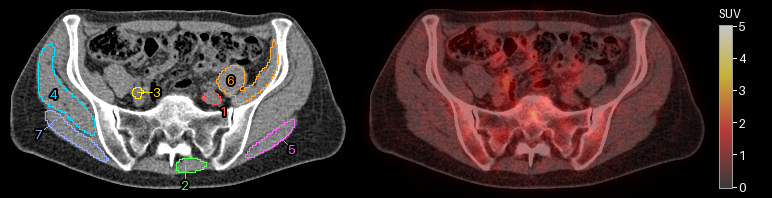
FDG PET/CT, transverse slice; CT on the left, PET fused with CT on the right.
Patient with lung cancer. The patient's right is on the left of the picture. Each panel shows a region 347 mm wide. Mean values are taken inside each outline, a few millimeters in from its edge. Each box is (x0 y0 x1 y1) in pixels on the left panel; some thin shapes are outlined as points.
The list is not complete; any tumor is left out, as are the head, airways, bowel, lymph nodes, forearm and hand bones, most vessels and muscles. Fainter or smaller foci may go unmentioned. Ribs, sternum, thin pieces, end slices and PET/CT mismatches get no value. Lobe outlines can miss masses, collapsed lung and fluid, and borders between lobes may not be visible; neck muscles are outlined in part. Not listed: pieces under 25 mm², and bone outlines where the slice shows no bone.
Pelvic level.
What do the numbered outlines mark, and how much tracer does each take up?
1: left iliac vein
2: left deep back muscles, SUVmean 0.7
3: right iliac vein
4: right gluteus medius, SUVmean 0.6
5: left gluteus maximus, SUVmean 0.6
6: left iliopsoas, SUVmean 0.7
7: right gluteus maximus, SUVmean 0.6
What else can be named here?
Right iliac artery: (133 77 140 86)
Right deep back muscles: (138 154 166 172); SUVmean 0.7
Left gluteus medius: outline 296,42 306,48 311,61 308,92 291,112 276,118 263,135 250,140 253,121 262,102 292,78; SUVmean 0.6
Left gluteus minimus: (282 71 291 84)
Right gluteus minimus: outline 61,31 66,34 64,66 78,93 65,86 56,70 56,44; SUVmean 0.7
Right iliopsoas: (78 48 132 100); SUVmean 0.7
Left ilium: outline 273,19 291,22 285,37 288,62 285,76 261,97 255,107 241,152 228,166 216,169 213,159 221,152 222,136 233,124 233,111 254,101 278,70; SUVmean 1.2
Right ilium: outline 70,14 78,16 77,66 81,80 99,99 115,107 112,110 115,127 124,149 132,158 129,169 119,166 102,146 92,102 68,76 70,36 64,17; SUVmean 1.2
Sacrum: (115 94 231 157) and (156 142 189 164); SUVmean 1.3